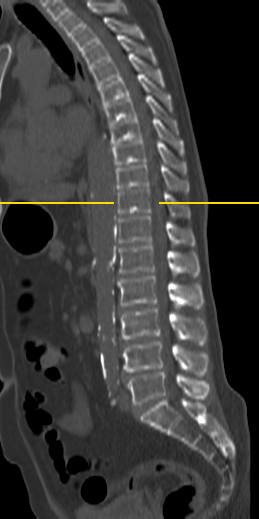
The yellow line on this side view shows where the following axial slice lies.
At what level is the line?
The line runs through the body of T11.
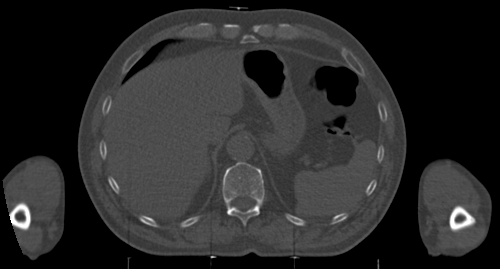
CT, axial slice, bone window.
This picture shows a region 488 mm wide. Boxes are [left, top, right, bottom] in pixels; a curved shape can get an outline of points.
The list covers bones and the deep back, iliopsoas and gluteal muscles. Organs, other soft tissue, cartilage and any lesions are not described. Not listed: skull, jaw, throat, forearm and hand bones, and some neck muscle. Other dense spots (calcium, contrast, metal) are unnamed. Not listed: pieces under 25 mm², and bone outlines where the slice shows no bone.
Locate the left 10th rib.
At [329, 213, 347, 224].
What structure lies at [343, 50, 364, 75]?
Left 6th rib.
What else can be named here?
Right 7th rib: [103, 97, 111, 115]
Left deep back muscles: [249, 217, 300, 244]
Right 8th rib: [100, 141, 106, 158]
Right 11th rib: [181, 216, 199, 226]
Left 11th rib: [286, 213, 303, 224]
Left 9th rib: [366, 181, 376, 195]
Right 9th rib: [109, 177, 119, 193]
Left humerus: [449, 205, 475, 232]
Left 7th rib: [378, 104, 387, 121]
T11 vertebra: [223, 162, 263, 224]
Left 8th rib: [377, 147, 384, 163]
Right 6th rib: [121, 51, 140, 73]
Right humerus: [10, 202, 30, 231]
Right deep back muscles: [186, 217, 239, 241]
Right 10th rib: [140, 216, 159, 226]